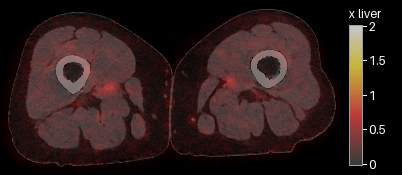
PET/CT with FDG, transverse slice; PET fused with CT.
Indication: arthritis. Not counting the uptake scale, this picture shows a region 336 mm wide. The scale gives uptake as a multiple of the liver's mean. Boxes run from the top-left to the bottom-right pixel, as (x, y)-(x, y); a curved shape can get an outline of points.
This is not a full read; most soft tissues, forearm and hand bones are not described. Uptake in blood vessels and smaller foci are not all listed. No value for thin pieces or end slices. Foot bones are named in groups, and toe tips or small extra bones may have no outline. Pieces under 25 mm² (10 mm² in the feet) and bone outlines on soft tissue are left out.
Thighs.
Left femur, (251, 49)-(287, 86), mean uptake 0.1 times the liver's. Right femur (56, 53)-(90, 92): mean uptake 0.1 times the liver's.